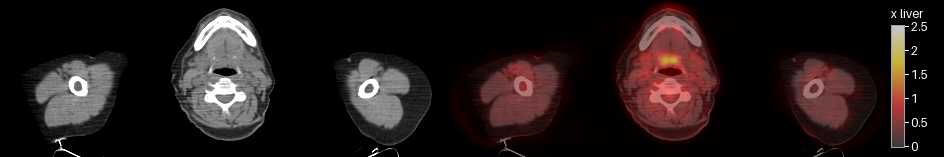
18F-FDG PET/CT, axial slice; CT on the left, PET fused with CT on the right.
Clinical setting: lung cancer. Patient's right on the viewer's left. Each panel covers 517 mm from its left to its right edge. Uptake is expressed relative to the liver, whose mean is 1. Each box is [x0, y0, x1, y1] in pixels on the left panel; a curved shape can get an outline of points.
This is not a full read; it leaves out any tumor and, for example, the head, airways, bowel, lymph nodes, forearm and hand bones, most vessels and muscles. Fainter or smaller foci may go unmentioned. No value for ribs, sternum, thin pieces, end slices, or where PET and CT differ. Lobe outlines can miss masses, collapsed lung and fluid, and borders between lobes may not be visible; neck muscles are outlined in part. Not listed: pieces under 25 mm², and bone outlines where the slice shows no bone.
Level of the middle cervical spine.
The left humerus is at [359, 78, 379, 97], mean uptake 0.3 times the liver's. Right humerus [68, 76, 86, 95]: mean uptake 0.6 times the liver's. Cervical vertebrae (parts of two levels) at [220, 78, 229, 85] and [205, 83, 245, 111].
A focus of increased uptake lies at the level of the middle of the neck, near the midline, in front of the spine, at [217, 56, 232, 63]; peak uptake 1.7 times the liver's mean.